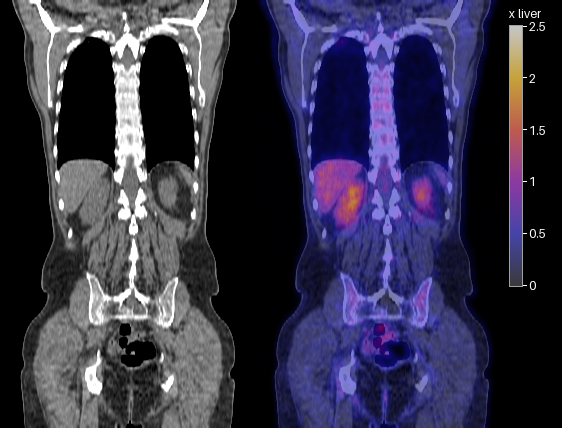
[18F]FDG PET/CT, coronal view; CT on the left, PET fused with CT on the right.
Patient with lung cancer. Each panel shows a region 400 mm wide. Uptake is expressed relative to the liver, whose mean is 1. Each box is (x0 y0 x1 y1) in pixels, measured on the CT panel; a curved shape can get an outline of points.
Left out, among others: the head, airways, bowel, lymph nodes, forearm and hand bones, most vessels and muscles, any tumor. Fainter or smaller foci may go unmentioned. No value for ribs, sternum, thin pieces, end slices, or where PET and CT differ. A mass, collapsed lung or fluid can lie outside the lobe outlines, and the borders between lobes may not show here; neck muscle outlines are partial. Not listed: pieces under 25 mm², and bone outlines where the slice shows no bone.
The plane lies in the back part of the trunk.
On this slice:
Left kidney: (158 178 176 205)
Right kidney: (80 178 109 221); mean uptake 1.4 times the liver's
Liver: (61 159 107 211); here 1.1 times the whole liver's mean
Left lower lobe: (140 50 193 168); mean uptake 0.2 times the liver's
Right lower lobe: (58 59 114 168); mean uptake 0.3 times the liver's
Left upper lobe: (147 37 184 68)
Right upper lobe: (64 37 110 83); mean uptake 0.3 times the liver's
Spleen: (179 166 191 183)
Left deep back muscles: (136 216 176 293) and (129 9 146 36); mean uptake 0.3 times the liver's
Right deep back muscles: (89 222 129 293) and (103 12 122 36); mean uptake 0.3 times the liver's
Left gluteus maximus: (173 309 219 427); mean uptake 0.3 times the liver's
Right gluteus maximus: (37 309 80 427); mean uptake 0.3 times the liver's
Left gluteus medius: (176 281 190 321); mean uptake 0.3 times the liver's
Right gluteus medius: (70 278 88 324); mean uptake 0.3 times the liver's
Left ilium: (159 278 177 327); mean uptake 0.7 times the liver's
Left ischium: (161 375 173 393)
Left hip bone: (161 356 162 361)
Right ilium: (87 272 105 324); mean uptake 0.6 times the liver's
Right hip bone: (85 353 102 393); mean uptake 0.4 times the liver's
Sacrum: (101 287 160 324); mean uptake 0.4 times the liver's
Left scapula: outline 204,0 208,0 208,2 203,18 199,22 197,28 201,44 199,83 204,94 204,105 200,105 198,86 198,37 196,36 194,28 190,27 189,24 171,24 171,22 166,21 166,19 194,19; mean uptake 0.4 times the liver's
Right scapula: outline 30,0 40,0 40,5 42,6 44,11 47,12 47,15 49,16 52,24 56,25 57,28 60,28 61,25 64,25 65,28 69,28 70,25 71,28 77,28 78,25 80,25 81,28 81,30 55,31 48,56 51,105 48,105 47,68 48,47 51,40 51,34 48,28 45,27 36,3 30,2; mean uptake 0.5 times the liver's
Vertebrae (parts of 16 levels): (123 12 125 18) and (124 25 129 33) and (116 28 147 46) and (107 31 115 43) and (117 47 123 55) and (131 47 138 55) and (116 66 137 80) and (115 81 137 96) and (116 97 138 111) and (117 112 140 130) and (118 131 141 146) and (118 147 140 165) and outline 120,166 140,166 140,180 136,168 124,168 120,183 117,174 and outline 121,191 123,191 124,196 127,200 126,208 129,212 128,218 125,218 124,203 118,202 118,200 120,199 and (135 191 145 218) and (141 206 146 215) and (118 209 123 218) and (129 216 137 233) and (130 241 136 255) and (130 256 135 274) and (130 275 133 286); mean uptake 0.7 times the liver's
Right ribs: (92 31 106 36) and (67 41 78 52) and (111 47 115 52) and (60 62 66 74) and (113 62 116 71) and (57 81 61 93) and (56 103 59 115) and (54 122 57 133) and (54 147 56 155) and (56 172 58 180) and (114 175 116 180) and (59 200 62 208) and (69 228 71 236)
Left ribs: (148 25 177 33) and (180 44 187 55) and (139 47 143 52) and (136 59 140 71) and (186 66 191 74) and (190 87 193 99) and (192 109 195 121) and (194 131 198 143) and (142 147 144 158) and (195 156 198 168) and (144 172 146 180) and (194 181 197 193) and (191 209 195 218)